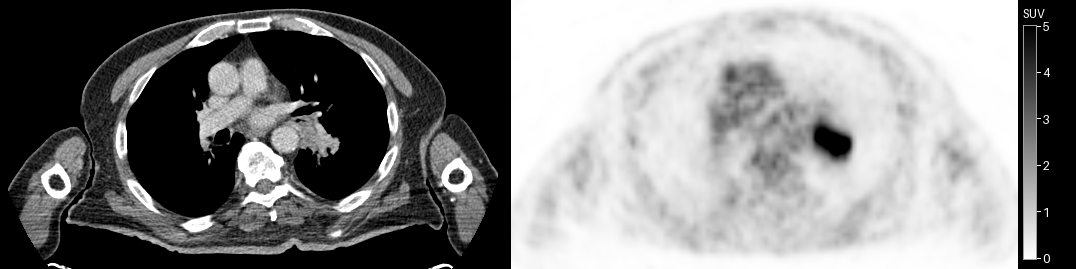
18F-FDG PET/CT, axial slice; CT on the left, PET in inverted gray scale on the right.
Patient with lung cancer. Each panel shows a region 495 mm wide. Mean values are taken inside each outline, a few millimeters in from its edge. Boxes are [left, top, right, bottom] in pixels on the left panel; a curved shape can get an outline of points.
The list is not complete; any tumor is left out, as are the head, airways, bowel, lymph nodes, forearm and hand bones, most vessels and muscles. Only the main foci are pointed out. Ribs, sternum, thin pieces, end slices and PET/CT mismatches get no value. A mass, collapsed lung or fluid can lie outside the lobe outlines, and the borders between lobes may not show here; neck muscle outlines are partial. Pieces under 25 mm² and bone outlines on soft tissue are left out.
Chest.
Outlined structures:
Left lower lobe: [295, 119, 388, 199]; SUVmean about 0.5
Right lower lobe: [129, 133, 243, 217]; SUVmean about 0.7
Left upper lobe: [250, 30, 386, 129]; SUVmean about 0.5
Right upper lobe: [127, 35, 240, 152]; SUVmean about 0.5
Left atrium: [255, 112, 262, 117]
Aorta: [209, 61, 238, 94] and [270, 126, 298, 152]; SUVmean about 2.5
Pulmonary artery: outline 247,58 260,59 265,70 265,88 253,95 245,111 225,128 204,134 201,129 204,119 241,91 241,64 and [316, 127, 328, 143]; SUVmean about 2.6
Left deep back muscles: [276, 200, 311, 220]; SUVmean about 1.0
Right deep back muscles: [232, 204, 266, 226]; SUVmean about 1.0
Left humerus: [442, 158, 471, 192]; SUVmean about 1.0
Right humerus: [41, 164, 70, 198]; SUVmean about 0.8
Left scapula: [332, 231, 339, 235]
Sternum: [237, 18, 270, 32]
Vertebrae (parts of two levels): [238, 143, 282, 186] and [243, 187, 286, 205] and [270, 210, 275, 219]; SUVmean about 2.3
Right ribs: [187, 33, 202, 46] and [130, 69, 154, 103] and [116, 126, 126, 157] and [129, 181, 158, 212] and [184, 215, 211, 231]
Left ribs: [306, 21, 331, 35] and [363, 55, 385, 85] and [387, 104, 397, 132] and [378, 149, 395, 180] and [288, 184, 303, 196] and [335, 192, 369, 211]
There is a focus of increased uptake in the left lung field, in or next to the left lower lobe (peak over SUV 5, where the scale ends), at [303, 124, 339, 157].